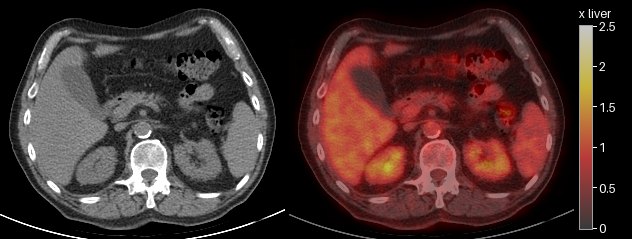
PET/CT with FDG, axial slice; left: CT; right: fused PET/CT.
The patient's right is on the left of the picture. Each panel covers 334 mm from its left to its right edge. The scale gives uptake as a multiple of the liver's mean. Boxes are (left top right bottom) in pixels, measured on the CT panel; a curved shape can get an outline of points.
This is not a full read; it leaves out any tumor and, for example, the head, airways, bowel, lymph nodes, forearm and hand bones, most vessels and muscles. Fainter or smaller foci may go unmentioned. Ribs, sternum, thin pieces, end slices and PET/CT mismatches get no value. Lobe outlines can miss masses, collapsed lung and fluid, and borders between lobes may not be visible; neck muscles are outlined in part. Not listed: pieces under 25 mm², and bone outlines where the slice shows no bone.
The slice passes through the abdomen.
On this slice:
- Gallbladder: (63 67 96 112); mean uptake 0.2 times the liver's
- Left kidney: (174 139 220 178); mean uptake 1.1 times the liver's
- Right kidney: (77 147 115 184); mean uptake 1.3 times the liver's
- Liver: (32 45 108 184) and (93 44 121 56); mean uptake on this slice 1.1 times the whole liver's mean
- Pancreas: (119 92 164 106) and (192 122 196 126)
- Spleen: (221 102 256 176); mean uptake 0.8 times the liver's
- Aorta: (134 121 151 137); mean uptake 0.8 times the liver's
- Inferior vena cava: (114 122 126 130)
- Portal and splenic vein: (113 103 135 117) and (139 101 159 111)
- Left deep back muscles: (157 190 210 214); mean uptake 0.3 times the liver's
- Right deep back muscles: (89 192 143 215); mean uptake 0.4 times the liver's
- Vertebrae (parts of two levels): (116 140 169 194) and (136 182 161 207); mean uptake 0.7 times the liver's
- Right ribs: (28 83 36 97) and (24 110 29 124) and (28 144 34 159) and (47 181 58 192) and (80 198 97 202)
- Left ribs: (243 73 252 84) and (252 96 259 109) and (258 135 262 148) and (237 176 248 189) and (197 193 219 197)